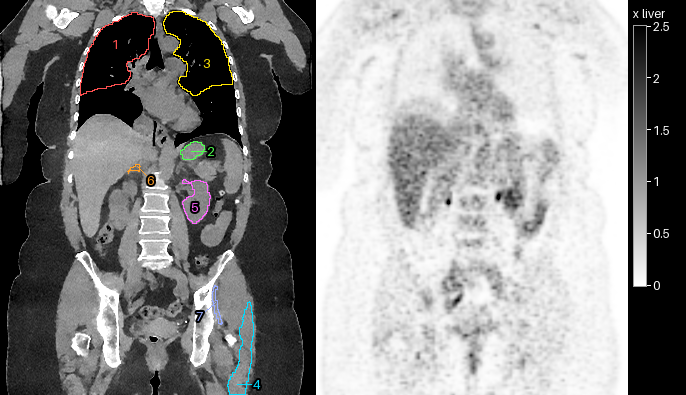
FDG PET/CT, coronal view; CT on the left, PET in inverted gray scale on the right.
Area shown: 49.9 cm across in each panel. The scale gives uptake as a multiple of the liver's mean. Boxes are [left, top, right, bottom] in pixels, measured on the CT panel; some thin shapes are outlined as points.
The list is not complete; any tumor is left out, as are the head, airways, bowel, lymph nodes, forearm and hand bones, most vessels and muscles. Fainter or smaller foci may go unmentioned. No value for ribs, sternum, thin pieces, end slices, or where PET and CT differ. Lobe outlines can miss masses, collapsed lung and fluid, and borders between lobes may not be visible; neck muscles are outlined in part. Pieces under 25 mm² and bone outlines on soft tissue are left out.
The plane lies in the middle of the trunk.
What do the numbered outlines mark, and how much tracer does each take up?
1: right upper lobe, mean uptake 0.2 times the liver's
2: stomach, mean uptake 0.8 times the liver's
3: left upper lobe, mean uptake 0.2 times the liver's
4: left gluteus maximus, mean uptake 0.2 times the liver's
5: left kidney
6: right adrenal gland
7: left gluteus minimus
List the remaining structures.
Left adrenal gland: [175, 161, 182, 173]
Right kidney: [108, 179, 135, 229]
Liver: [72, 112, 154, 236]; mean uptake on this slice 1.1 times the whole liver's mean
Left lower lobe: [175, 85, 242, 144]; mean uptake 0.1 times the liver's
Right lower lobe: [77, 96, 141, 126]; mean uptake 0.4 times the liver's
Right middle lobe: [80, 84, 134, 99]; mean uptake 0.2 times the liver's
Pancreas: [196, 164, 215, 180]; mean uptake 0.5 times the liver's
Spleen: [222, 137, 242, 193]; mean uptake 0.6 times the liver's
Myocardium: [175, 104, 199, 129]; mean uptake 0.7 times the liver's
Left atrium: [143, 81, 182, 119]; mean uptake 0.8 times the liver's
Aorta: [159, 140, 173, 173] and [163, 36, 178, 50]; mean uptake 0.9 times the liver's
Left iliac vein: [159, 266, 187, 299]; mean uptake 0.9 times the liver's
Right iliac vein: [124, 264, 140, 296]; mean uptake 1.1 times the liver's
Inferior vena cava: [133, 115, 151, 143] and [138, 152, 146, 163]; mean uptake 0.9 times the liver's
Pulmonary artery: [129, 69, 154, 84] and [167, 57, 182, 70]; mean uptake 0.8 times the liver's
Right gluteus maximus: [65, 356, 83, 394] and [59, 314, 64, 334]; mean uptake 0.2 times the liver's
Left gluteus medius: [218, 259, 248, 330]; mean uptake 0.2 times the liver's
Right gluteus medius: [59, 261, 89, 334]; mean uptake 0.3 times the liver's
Right gluteus minimus: [86, 280, 99, 330]; mean uptake 0.2 times the liver's
Left psoas: [169, 195, 187, 266]; mean uptake 0.2 times the liver's
Left iliopsoas: outline 216,260 217,269 215,273 199,288 193,289 190,285 190,279 197,275 205,274; mean uptake 0.3 times the liver's
Right iliopsoas: outline 136,201 139,202 137,211 138,248 135,252 132,270 123,281 120,289 110,289 98,278 96,269 115,275 122,273 118,252 122,235 129,219 129,212; mean uptake 0.2 times the liver's
Left ilium, acetabulum and ischium: outline 225,250 231,250 233,255 223,266 211,286 210,310 212,328 207,336 209,346 207,347 204,361 194,365 190,360 193,350 194,314 196,313 194,291 207,284 208,280 216,273; mean uptake 0.4 times the liver's
Right ilium, acetabulum and ischium: outline 82,250 85,250 89,255 90,263 98,279 110,289 116,291 118,296 116,306 117,350 120,361 115,366 108,365 105,361 102,350 104,341 96,324 96,317 100,309 100,295 91,275 81,261 77,259 77,252; mean uptake 0.5 times the liver's
Sacrum: [143, 261, 164, 268]
Left femur: [226, 334, 235, 345]
Right femur: [72, 332, 89, 355]; mean uptake 0.2 times the liver's
Right humerus: [46, 5, 57, 19]
Left scapula: [232, 4, 252, 23]; mean uptake 0.5 times the liver's
Right scapula: [53, 7, 78, 26]; mean uptake 0.4 times the liver's
Vertebrae (parts of six levels): [140, 0, 164, 9] and [166, 0, 172, 1] and [149, 10, 160, 15] and [147, 171, 167, 188] and [141, 192, 168, 211] and [138, 216, 168, 233] and [138, 239, 170, 258]; mean uptake 0.6 times the liver's
Right ribs: [112, 16, 121, 21] and [94, 29, 99, 34] and [83, 47, 88, 54] and [79, 64, 83, 70] and [76, 79, 79, 85] and [76, 95, 79, 103] and [74, 112, 78, 120] and [70, 131, 74, 139] and [68, 151, 72, 158] and [68, 174, 70, 181]
Left ribs: [182, 9, 194, 15] and [208, 21, 215, 29] and [222, 41, 227, 48] and [228, 57, 231, 63] and [232, 72, 236, 81] and [235, 90, 238, 98] and [236, 107, 240, 116] and [238, 125, 242, 134] and [243, 147, 246, 154] and [244, 174, 246, 180] and [235, 200, 238, 203]
Increased uptake in or close to the left kidney lies at [180, 192, 184, 199] and [192, 191, 195, 198]; highest among them: peak above 2.5 times the liver's mean, the top of the scale. Increased uptake in or close to the right kidney lies at [130, 199, 133, 204]; peak above 2.5 times the liver's mean, the top of the scale.
Further areas of uptake in the abdomen or pelvis: [139, 297, 142, 301]; peak uptake 2.4 times the liver's mean.